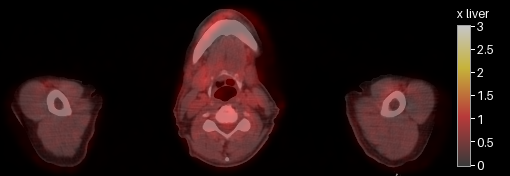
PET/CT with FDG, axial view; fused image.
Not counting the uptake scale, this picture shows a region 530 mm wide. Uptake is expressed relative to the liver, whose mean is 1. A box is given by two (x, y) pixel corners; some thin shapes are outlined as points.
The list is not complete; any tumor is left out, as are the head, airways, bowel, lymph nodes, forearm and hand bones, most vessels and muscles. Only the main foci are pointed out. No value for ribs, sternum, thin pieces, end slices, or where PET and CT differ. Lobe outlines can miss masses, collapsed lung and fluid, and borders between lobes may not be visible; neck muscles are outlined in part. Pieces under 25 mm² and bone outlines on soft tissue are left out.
Level of the middle cervical spine.
Left humerus, (381, 91)-(405, 116), mean uptake 0.4 times the liver's. Right humerus, (47, 90)-(70, 115), mean uptake 0.3 times the liver's. Cervical vertebrae (parts of two levels): (216, 106)-(235, 121) and outline (207, 120) (212, 122) (226, 135) (231, 133) (243, 120) (247, 121) (248, 127) (245, 129) (237, 129) (230, 135) (225, 136) (215, 129) (204, 129) (203, 126).